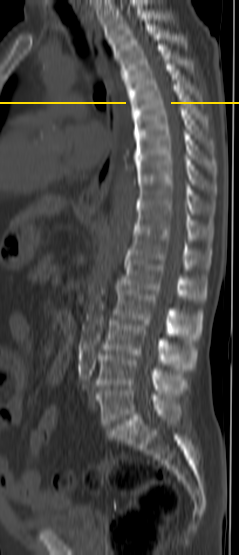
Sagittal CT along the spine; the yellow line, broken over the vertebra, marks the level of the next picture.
The line runs through the body of T6.
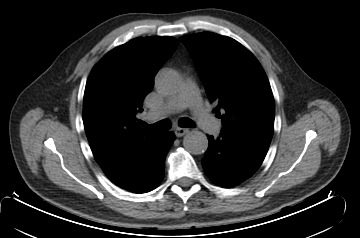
CT, axial slice, soft-tissue window.
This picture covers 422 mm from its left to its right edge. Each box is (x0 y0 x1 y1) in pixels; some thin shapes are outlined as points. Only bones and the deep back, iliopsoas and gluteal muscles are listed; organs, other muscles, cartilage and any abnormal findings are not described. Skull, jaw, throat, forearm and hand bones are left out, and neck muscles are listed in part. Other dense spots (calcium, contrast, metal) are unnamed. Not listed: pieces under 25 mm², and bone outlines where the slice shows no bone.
Labeled structures:
T6 vertebra: (168 148 198 179) and (172 188 198 202)
Part of T7: (172 185 180 189) and (192 185 198 189)
Left 3rd rib: (225 30 250 49)
Left 4th rib: (270 79 278 101)
Left 5th rib: (275 117 280 132)
Left 6th rib: (263 147 275 170)
Left 7th rib: (200 177 238 194)
Right 3rd rib: (112 40 118 46)
Right 4th rib: (78 77 85 100)
Right 5th rib: (76 117 83 132)
Right 6th rib: (81 143 92 159)
Right 7th rib: outline 101,176 116,188 134,194 151,192 169,179 171,182 158,197 134,201 114,195 99,180 98,177
Sternum: (158 24 185 35)
Left scapula: outline 309,130 313,131 315,136 307,145 299,161 288,172 278,177 261,196 257,195 256,193 269,185 279,174 287,171 299,158 304,149 306,133
Right scapula: outline 50,138 60,154 65,168 80,181 90,184 102,195 102,198 63,168 59,156 45,144
Left deep back muscles: (189 192 216 209)
Right deep back muscles: (153 195 181 212)